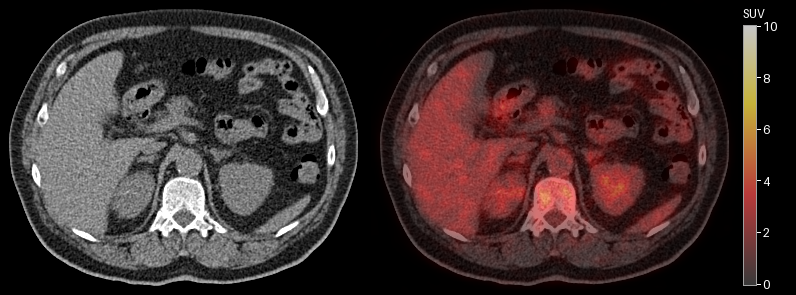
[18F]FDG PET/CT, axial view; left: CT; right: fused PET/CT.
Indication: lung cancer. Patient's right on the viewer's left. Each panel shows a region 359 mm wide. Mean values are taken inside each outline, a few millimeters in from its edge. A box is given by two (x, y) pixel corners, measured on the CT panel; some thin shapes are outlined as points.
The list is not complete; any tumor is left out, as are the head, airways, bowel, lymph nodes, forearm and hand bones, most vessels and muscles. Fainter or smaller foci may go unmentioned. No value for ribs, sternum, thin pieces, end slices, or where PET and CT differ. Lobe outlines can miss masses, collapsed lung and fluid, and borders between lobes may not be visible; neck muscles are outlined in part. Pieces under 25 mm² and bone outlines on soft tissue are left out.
Abdomen.
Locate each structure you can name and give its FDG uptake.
Structures:
- Left adrenal gland: (209, 148)-(229, 162)
- Right adrenal gland: (137, 154)-(156, 162)
- Left kidney: (220, 162)-(273, 215); SUVmean 2.8
- Right kidney: (112, 171)-(154, 218); SUVmean 2.8
- Liver: (37, 51)-(151, 233); SUVmean 2.4
- Pancreas: (161, 96)-(193, 116); SUVmean 2.0
- Spleen: outline (304, 196) (310, 197) (310, 201) (293, 219) (273, 232) (258, 230) (275, 214); SUVmean 2.2
- Stomach: (123, 79)-(165, 104); SUVmean 1.6
- Aorta: (175, 148)-(202, 175); SUVmean 2.0
- Inferior vena cava: (141, 140)-(165, 153)
- Portal and splenic vein: (147, 114)-(199, 132); SUVmean 1.3
- Left deep back muscles: (189, 234)-(263, 266); SUVmean 0.8
- Right deep back muscles: (103, 236)-(177, 266); SUVmean 0.7
- Vertebra: (160, 177)-(209, 236); SUVmean 3.6
- Right ribs: (38, 103)-(48, 124) and (32, 163)-(39, 184) and (149, 212)-(163, 230) and (72, 228)-(94, 239)
- Left ribs: (317, 101)-(326, 113) and (329, 145)-(334, 162) and (205, 214)-(226, 232) and (277, 222)-(297, 235)
On PET there is increased uptake at (231, 177)-(237, 184) and (241, 183)-(253, 195), in or next to the left kidney (brightest of these: peak SUV 4.8 in this picture).